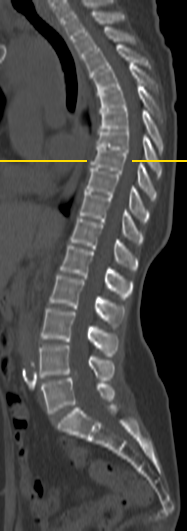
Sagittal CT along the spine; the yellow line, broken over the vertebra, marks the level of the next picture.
The line runs through the body of T9.
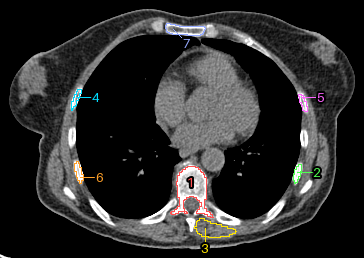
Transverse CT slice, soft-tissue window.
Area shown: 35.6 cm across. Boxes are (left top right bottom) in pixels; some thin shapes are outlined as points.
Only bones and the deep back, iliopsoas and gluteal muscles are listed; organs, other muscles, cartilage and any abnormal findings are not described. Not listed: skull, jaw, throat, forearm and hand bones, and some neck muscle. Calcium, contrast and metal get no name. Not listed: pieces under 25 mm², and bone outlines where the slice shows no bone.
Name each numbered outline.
1: T9
2: left rib 7
3: left paraspinal muscles
4: right rib 5
5: left rib 5
6: right rib 7
7: sternum
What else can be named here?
Part of T8: (187 218 195 230)
Left rib 4: (245 38 269 56)
Left rib 6: (301 131 306 146)
Left rib 8: (262 201 283 222)
Left rib 9: (207 201 239 224)
Right rib 6: (70 127 75 146)
Right rib 8: (91 200 115 225)
Right rib 9: (143 198 176 223)
Left scapula: (301 181 310 192)
Right scapula: (64 188 73 198)
Right paraspinal muscles: (150 218 186 236)